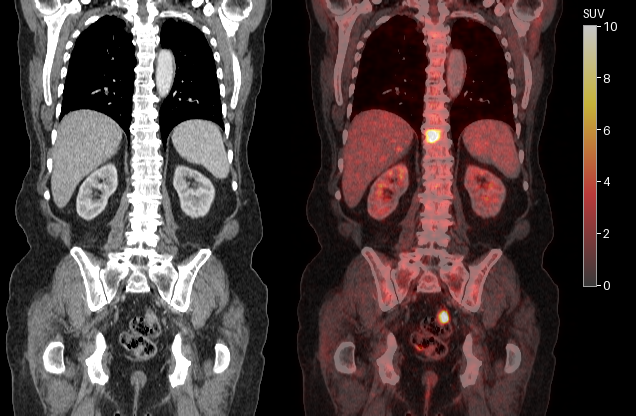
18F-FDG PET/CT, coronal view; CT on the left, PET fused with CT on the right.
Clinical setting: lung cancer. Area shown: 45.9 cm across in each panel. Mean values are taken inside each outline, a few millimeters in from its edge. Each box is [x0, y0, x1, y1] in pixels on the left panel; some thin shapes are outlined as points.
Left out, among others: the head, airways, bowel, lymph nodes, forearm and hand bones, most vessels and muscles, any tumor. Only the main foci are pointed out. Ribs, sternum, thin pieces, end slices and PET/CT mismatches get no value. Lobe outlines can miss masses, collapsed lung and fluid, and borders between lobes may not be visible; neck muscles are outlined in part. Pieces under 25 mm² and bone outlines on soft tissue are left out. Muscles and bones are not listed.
The plane lies in the back part of the trunk.
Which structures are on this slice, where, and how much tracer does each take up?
[{"structure": "left kidney", "location": "[172, 167, 213, 216]", "uptake": "SUVmean about 2.4, similar to the liver"}, {"structure": "right kidney", "location": "[76, 163, 116, 218]", "uptake": "SUVmean about 2.6, above the liver"}, {"structure": "liver", "location": "[51, 111, 121, 207]", "uptake": "SUVmean about 2.1"}, {"structure": "left lower lobe", "location": "[160, 34, 223, 143]", "uptake": "SUVmean about 0.7, well below the liver"}, {"structure": "right lower lobe", "location": "[60, 62, 135, 136]", "uptake": "SUVmean about 0.7, well below the liver"}, {"structure": "left upper lobe", "location": "[160, 19, 201, 46]", "uptake": "SUVmean about 0.8, well below the liver"}, {"structure": "right upper lobe", "location": "[68, 15, 135, 68]", "uptake": "SUVmean about 0.6, well below the liver"}, {"structure": "spleen", "location": "[172, 120, 229, 179]", "uptake": "SUVmean about 2.1, similar to the liver"}, {"structure": "aorta", "location": "[155, 49, 173, 96]", "uptake": "SUVmean about 1.5, below the liver"}]
Increased uptake in or close to the left kidney lies at [193, 197, 197, 200] and [197, 182, 201, 188]; highest among them: peak SUV 4.7 in this picture. On PET there is increased uptake at [87, 184, 93, 196], [98, 171, 100, 173] and [107, 167, 112, 179], in or next to the right kidney (brightest of these: peak SUV 5.3 in this picture).
A focus of increased uptake lies in the spine, at [133, 129, 150, 143]; peak over SUV 10, where the scale ends.
There is also increased uptake at [147, 309, 157, 323] and [126, 347, 130, 349] (brightest of these: peak over SUV 10, where the scale ends), outside the named organs.